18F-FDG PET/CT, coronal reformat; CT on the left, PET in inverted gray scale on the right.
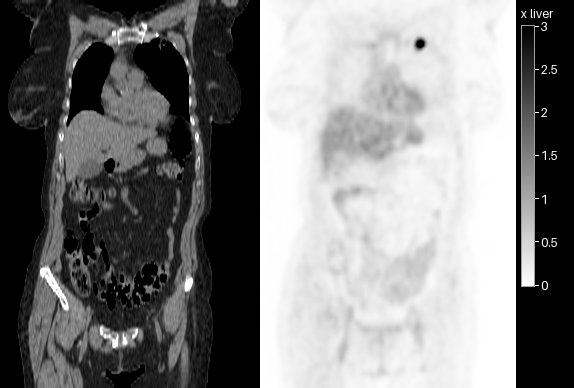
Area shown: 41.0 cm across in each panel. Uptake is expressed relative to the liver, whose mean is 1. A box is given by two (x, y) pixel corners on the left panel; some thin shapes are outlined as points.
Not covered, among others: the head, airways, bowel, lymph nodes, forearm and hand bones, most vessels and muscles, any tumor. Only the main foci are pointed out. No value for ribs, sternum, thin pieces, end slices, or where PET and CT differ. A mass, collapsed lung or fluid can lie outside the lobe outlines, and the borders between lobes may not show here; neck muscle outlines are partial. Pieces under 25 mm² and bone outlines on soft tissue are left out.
The plane lies in the front part of the trunk.
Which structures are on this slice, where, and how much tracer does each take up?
Anatomy and uptake:
Gallbladder: (77, 160)-(101, 177); mean uptake 0.4 times the liver's
Liver: (63, 110)-(156, 180); here 0.9 times the whole liver's mean
Right middle lobe: (67, 81)-(102, 121); mean uptake 0.4 times the liver's
Left upper lobe: (134, 41)-(188, 118); mean uptake 0.3 times the liver's
Right upper lobe: (72, 44)-(112, 83); mean uptake 0.3 times the liver's
Stomach: (113, 138)-(167, 171); mean uptake 0.4 times the liver's
Myocardium: (129, 88)-(169, 124)
Right atrium: (99, 81)-(116, 115); mean uptake 0.7 times the liver's
Left ventricle: (138, 94)-(163, 121); mean uptake 0.9 times the liver's
Right ventricle: (113, 97)-(136, 124); mean uptake 0.7 times the liver's
Aorta: (110, 56)-(126, 93); mean uptake 0.6 times the liver's
Left femoral artery: (155, 319)-(161, 340)
Right external iliac or femoral artery: (86, 307)-(89, 315)
Right external iliac or femoral vein: (86, 316)-(90, 328)
Junction of the right ventricular outflow tract and the main pulmonary artery: (128, 69)-(142, 90); mean uptake 0.7 times the liver's
Right gluteus medius: (32, 291)-(42, 318)
Right gluteus minimus: (43, 282)-(54, 315)
Left iliopsoas: (164, 285)-(182, 334); mean uptake 0.3 times the liver's
Right iliopsoas: (56, 285)-(85, 349); mean uptake 0.4 times the liver's
Left pubic bone near the pubic tubercle: (123, 329)-(137, 343)
Left ilium: (184, 275)-(191, 290)
Right ilium: outline (43, 266) (47, 266) (55, 284) (58, 285) (59, 290) (66, 297) (67, 309) (61, 306) (58, 294) (50, 287) (46, 278) (40, 274) (40, 269); mean uptake 0.3 times the liver's
Right pubic bone: (100, 329)-(117, 346)
Left clavicle: (143, 25)-(146, 30)
Sternum: (115, 28)-(144, 43)
Right ribs: (73, 59)-(75, 68) and (69, 78)-(70, 87) and (67, 100)-(68, 105) and (64, 116)-(66, 124) and (60, 135)-(62, 140) and (59, 153)-(63, 165)
Left ribs: (173, 44)-(177, 46) and (184, 59)-(188, 65) and (189, 75)-(191, 83) and (189, 97)-(191, 105) and (190, 116)-(194, 124) and (195, 131)-(198, 140) and (196, 156)-(199, 168)
Focal uptake in the left lung field, in or next to the left upper lobe, at (154, 38)-(164, 49): peak above 3 times the liver's mean, the top of the scale.